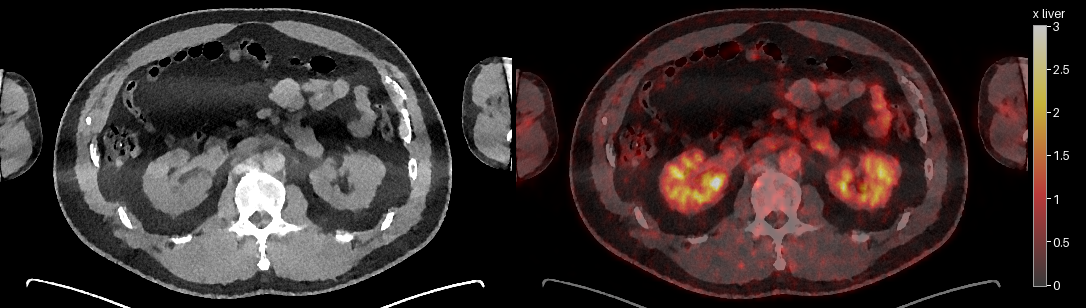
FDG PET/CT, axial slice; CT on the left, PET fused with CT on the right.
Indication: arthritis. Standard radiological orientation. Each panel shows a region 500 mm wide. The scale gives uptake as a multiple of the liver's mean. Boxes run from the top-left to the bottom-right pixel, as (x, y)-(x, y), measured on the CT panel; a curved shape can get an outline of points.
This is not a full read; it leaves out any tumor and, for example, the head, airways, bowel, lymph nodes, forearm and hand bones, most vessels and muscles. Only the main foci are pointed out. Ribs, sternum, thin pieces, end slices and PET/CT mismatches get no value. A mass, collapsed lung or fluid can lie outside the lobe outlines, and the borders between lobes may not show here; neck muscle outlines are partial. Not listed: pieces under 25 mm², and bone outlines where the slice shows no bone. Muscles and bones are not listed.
Abdominal level.
Structures:
Left kidney: (310, 154)-(386, 210); mean uptake 1.4 times the liver's
Right kidney: (143, 150)-(211, 213); mean uptake 1.6 times the liver's
Aorta: (262, 148)-(284, 172); mean uptake 0.9 times the liver's
Inferior vena cava: (235, 139)-(251, 155)
On PET there is increased uptake at (325, 182)-(329, 191) and (362, 166)-(369, 177), in or next to the left kidney (brightest of these: peak uptake 2.7 times the liver's mean). On PET there is increased uptake at (157, 169)-(167, 178), (178, 192)-(186, 201) and (193, 176)-(205, 190), in or next to the right kidney (highest among them: peak above 3 times the liver's mean, the top of the scale).